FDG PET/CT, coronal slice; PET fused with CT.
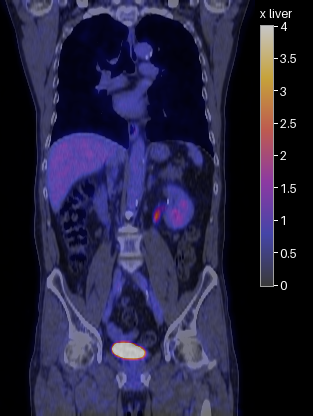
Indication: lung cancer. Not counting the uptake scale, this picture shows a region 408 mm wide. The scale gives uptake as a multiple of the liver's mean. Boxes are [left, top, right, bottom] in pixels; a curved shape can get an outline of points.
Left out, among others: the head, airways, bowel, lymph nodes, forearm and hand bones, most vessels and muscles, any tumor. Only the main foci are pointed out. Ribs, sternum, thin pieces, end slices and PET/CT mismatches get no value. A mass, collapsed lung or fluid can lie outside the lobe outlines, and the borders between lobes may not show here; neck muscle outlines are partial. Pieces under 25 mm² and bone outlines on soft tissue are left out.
The plane lies in the middle of the trunk.
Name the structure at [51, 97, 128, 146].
Right lower lobe, mean uptake 0.3 times the liver's.
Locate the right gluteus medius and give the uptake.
At [41, 294, 57, 356]; mean uptake 0.3 times the liver's.
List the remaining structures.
Right iliac artery: [108, 294, 112, 306]
Right scapula: [59, 0, 66, 2]
Left atrium: [115, 91, 143, 118]; mean uptake 0.8 times the liver's
Spleen: [186, 144, 202, 165]; mean uptake 0.7 times the liver's
Right humerus: [26, 0, 52, 15]; mean uptake 0.2 times the liver's
Inferior vena cava: [106, 147, 119, 168] and [107, 175, 112, 190]
Left iliac vein: [131, 272, 146, 290] and [152, 303, 162, 324]
Right iliopsoas: [65, 244, 111, 327] and [70, 375, 76, 384]; mean uptake 0.3 times the liver's
Urinary bladder: [113, 344, 150, 359]; peak above 4 times the liver's mean, the top of the scale
Stomach: [149, 144, 169, 162]; mean uptake 0.6 times the liver's
Left pubic bone: [140, 372, 149, 387]
Right adrenal gland: [114, 169, 117, 174]
Right ribs: [84, 6, 115, 18] and [63, 28, 71, 37] and [56, 44, 61, 52] and [54, 59, 58, 68] and [53, 78, 58, 87] and [53, 94, 58, 102] and [51, 113, 55, 124] and [45, 134, 50, 149] and [42, 160, 45, 171] and [43, 188, 47, 199]
Left ilium and acetabulum: outline 206,266 210,266 215,272 216,284 207,291 198,307 195,319 195,334 192,337 182,337 176,346 169,346 170,359 166,362 163,356 163,344 167,332 170,325 182,315 193,297 198,293; mean uptake 0.3 times the liver's
Right ilium and acetabulum: outline 53,269 58,269 60,272 64,293 74,309 77,310 85,322 95,328 99,335 102,344 100,362 97,362 96,349 92,349 87,343 80,343 79,340 77,343 76,340 72,340 69,337 69,322 62,300 47,284 48,275 51,274; mean uptake 0.3 times the liver's
Left iliopsoas: [147, 231, 200, 321] and [193, 375, 196, 384]; mean uptake 0.3 times the liver's
Left lower lobe: [147, 97, 212, 155]; mean uptake 0.2 times the liver's
Right middle lobe: [56, 84, 105, 115]; mean uptake 0.2 times the liver's
Liver: [46, 134, 124, 212]; mean uptake on this slice 1.0 times the whole liver's mean
Vertebrae (parts of five levels): [111, 0, 119, 2] and [135, 0, 143, 2] and [122, 6, 130, 8] and [117, 6, 136, 24] and [121, 225, 136, 234] and [119, 238, 140, 255] and [122, 260, 140, 271]; mean uptake 0.5 times the liver's
Pancreas: [162, 166, 182, 180]; mean uptake 0.4 times the liver's
Right clavicle: [77, 0, 86, 5]
Left iliac artery: [152, 297, 154, 302]
Pulmonary artery: [100, 75, 126, 90] and [140, 63, 154, 74]; mean uptake 0.6 times the liver's
Right gluteus minimus: [56, 300, 66, 343]; mean uptake 0.4 times the liver's
Right pubic bone: [117, 372, 125, 387]
Left femur: [172, 338, 215, 368] and [201, 397, 210, 415]; mean uptake 0.1 times the liver's
Left gluteus minimus: outline 201,303 204,303 203,321 205,331 214,347 212,352 208,349 197,327 197,313; mean uptake 0.3 times the liver's
Left clavicle: [169, 0, 177, 5]
Left gluteus medius: [204, 285, 224, 349]; mean uptake 0.3 times the liver's
Left humerus: [204, 0, 229, 12]; mean uptake 0.2 times the liver's
Aorta: [126, 138, 144, 209] and [136, 44, 151, 55]; mean uptake 0.8 times the liver's
Left adrenal gland: [147, 175, 154, 190]
Left ribs: [141, 6, 172, 18] and [184, 25, 192, 30] and [195, 38, 201, 46] and [199, 56, 204, 65] and [202, 72, 206, 80] and [202, 91, 206, 99] and [205, 109, 209, 121] and [209, 131, 214, 143] and [214, 156, 217, 165] and [213, 185, 217, 193]
Right femur: [64, 338, 94, 368]; mean uptake 0.2 times the liver's
Right upper lobe: [59, 16, 126, 90]; mean uptake 0.2 times the liver's
Left scapula: [191, 0, 197, 2]
Left kidney: [163, 185, 194, 227]; mean uptake 1.1 times the liver's
Left upper lobe: [136, 16, 203, 105]; mean uptake 0.2 times the liver's
Right iliac vein: [113, 266, 121, 293] and [102, 307, 110, 321]
On PET there is increased uptake at [155, 213, 158, 218], in or next to the left kidney (peak uptake 2.7 times the liver's mean).